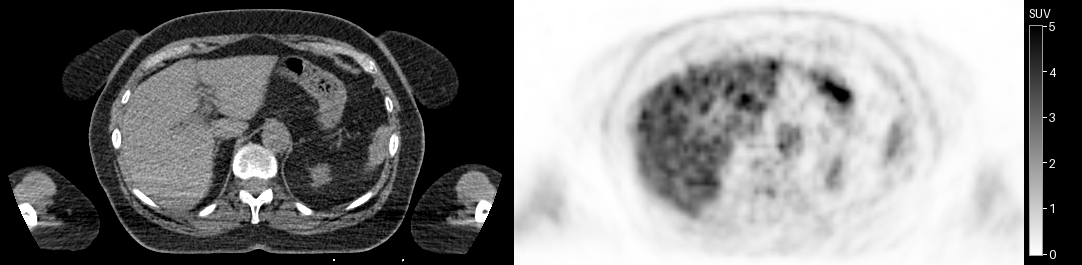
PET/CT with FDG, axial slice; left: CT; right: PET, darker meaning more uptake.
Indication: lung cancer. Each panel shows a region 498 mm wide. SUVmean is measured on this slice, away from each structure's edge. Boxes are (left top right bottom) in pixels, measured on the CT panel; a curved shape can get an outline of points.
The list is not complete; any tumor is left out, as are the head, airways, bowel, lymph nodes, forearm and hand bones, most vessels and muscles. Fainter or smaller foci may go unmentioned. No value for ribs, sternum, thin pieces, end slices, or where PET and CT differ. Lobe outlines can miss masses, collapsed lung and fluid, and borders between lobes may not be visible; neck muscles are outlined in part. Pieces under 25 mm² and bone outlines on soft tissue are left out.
The slice passes through the abdomen.
On this slice:
- Right adrenal gland: (213 140 221 156)
- Left kidney: (310 163 330 185)
- Liver: (122 55 276 210); SUVmean 3.1
- Spleen: (367 126 389 168); SUVmean 2.2, below the liver
- Stomach: (273 55 346 128); SUVmean 2.9; in or next to it: peak above SUV 5, the top of the scale
- Aorta: (262 120 290 151); SUVmean 2.5, below the liver
- Inferior vena cava: (214 126 242 137)
- Portal and splenic vein: (202 105 210 116)
- Left deep back muscles: (262 200 309 231); SUVmean 0.8
- Right deep back muscles: (197 202 247 231); SUVmean 0.9
- Left humerus: (475 200 490 222); SUVmean 0.5
- Right humerus: (20 203 36 225); SUVmean 1.0
- Vertebrae (parts of two levels): (234 154 275 177) and (265 189 272 199) and (242 194 270 222)
- Right ribs: (122 89 129 102) and (113 128 119 147) and (133 189 155 205) and (199 205 213 216)
- Left ribs: (367 62 375 71) and (385 97 392 110) and (390 134 396 153) and (348 192 370 207) and (297 204 312 214)